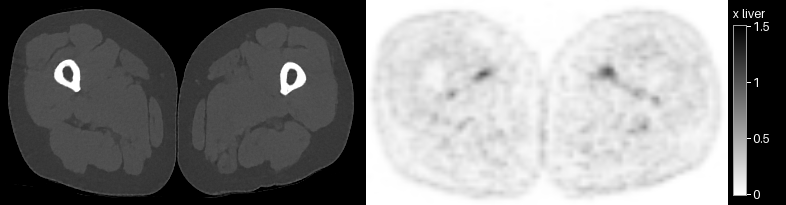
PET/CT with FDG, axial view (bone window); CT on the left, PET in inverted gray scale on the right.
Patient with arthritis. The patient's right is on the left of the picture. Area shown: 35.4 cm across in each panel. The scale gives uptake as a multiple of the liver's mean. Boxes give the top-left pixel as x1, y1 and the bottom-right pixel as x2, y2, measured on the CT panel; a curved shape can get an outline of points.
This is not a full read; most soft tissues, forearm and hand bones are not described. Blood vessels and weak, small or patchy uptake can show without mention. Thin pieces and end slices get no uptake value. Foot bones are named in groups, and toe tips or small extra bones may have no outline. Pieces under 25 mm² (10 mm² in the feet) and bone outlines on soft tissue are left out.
Thighs.
[{"structure": "left femur", "location": "x1=280 y1=60 x2=306 y2=94", "uptake": "mean uptake 0.1 times the liver's"}, {"structure": "right femur", "location": "x1=54 y1=57 x2=81 y2=91", "uptake": "mean uptake 0.1 times the liver's"}]